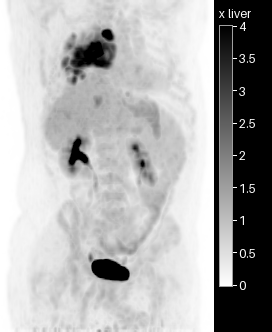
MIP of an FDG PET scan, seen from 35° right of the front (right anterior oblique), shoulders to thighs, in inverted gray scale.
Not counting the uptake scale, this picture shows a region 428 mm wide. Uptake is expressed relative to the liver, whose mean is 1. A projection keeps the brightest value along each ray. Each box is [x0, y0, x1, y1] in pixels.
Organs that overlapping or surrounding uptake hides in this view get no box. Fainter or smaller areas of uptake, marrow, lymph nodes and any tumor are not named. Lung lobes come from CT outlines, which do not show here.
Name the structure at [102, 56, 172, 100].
Heart, peak uptake 1.3 times the liver's mean.
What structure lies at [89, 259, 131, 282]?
Urinary bladder, peak above 4 times the liver's mean, the top of the scale.
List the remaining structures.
Liver: [41, 74, 154, 152]; projected value about 1.2 x the liver's mean
Left kidney: [121, 134, 160, 192]; peak above 4 times the liver's mean, the top of the scale
Right kidney: [57, 129, 95, 182]; peak above 4 times the liver's mean, the top of the scale
Increased uptake in the chest, right of the midline covers [61, 26, 117, 85] (peak above 4 times the liver's mean, the top of the scale).